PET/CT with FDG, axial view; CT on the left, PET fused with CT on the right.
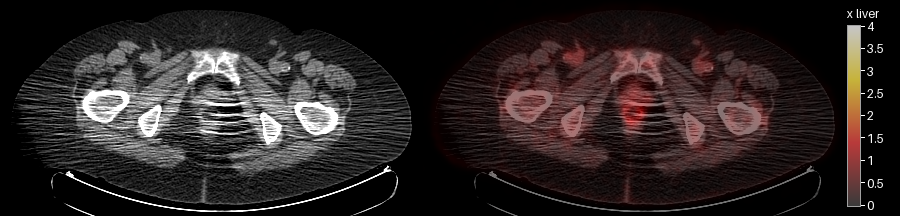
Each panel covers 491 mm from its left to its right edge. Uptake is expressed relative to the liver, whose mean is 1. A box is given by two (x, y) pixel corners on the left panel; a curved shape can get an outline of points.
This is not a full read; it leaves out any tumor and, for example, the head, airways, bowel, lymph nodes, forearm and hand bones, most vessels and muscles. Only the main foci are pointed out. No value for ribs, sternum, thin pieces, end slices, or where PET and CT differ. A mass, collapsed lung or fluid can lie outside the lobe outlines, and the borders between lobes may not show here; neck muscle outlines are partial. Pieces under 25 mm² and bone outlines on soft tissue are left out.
The slice passes through the pelvis.
Left femoral artery: (281, 63)-(289, 71). Right femoral artery at (140, 54)-(148, 61). The left femoral vein is at (271, 62)-(278, 70). Left gluteus maximus, (232, 141)-(327, 173), mean uptake 0.3 times the liver's. Right gluteus maximus, (82, 123)-(182, 166), mean uptake 0.3 times the liver's. The left iliopsoas is at (292, 79)-(310, 97), mean uptake 0.2 times the liver's. Right iliopsoas (115, 68)-(133, 87): mean uptake 0.3 times the liver's. The left pubic bone is at (215, 52)-(239, 84), mean uptake 0.6 times the liver's. Left ischium (260, 113)-(280, 143): mean uptake 0.6 times the liver's. The right pubic bone is at (187, 52)-(214, 82), mean uptake 0.6 times the liver's. Right ischium, (138, 105)-(160, 136), mean uptake 0.6 times the liver's. Left femur (294, 101)-(337, 134): mean uptake 0.4 times the liver's. Right femur (83, 90)-(129, 122): mean uptake 0.5 times the liver's.